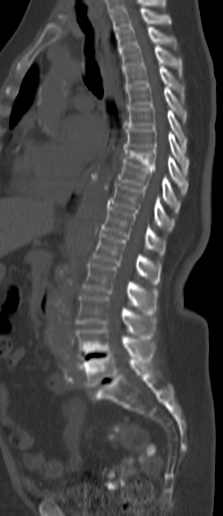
CT, curved sagittal reformat along the spine, bone window.
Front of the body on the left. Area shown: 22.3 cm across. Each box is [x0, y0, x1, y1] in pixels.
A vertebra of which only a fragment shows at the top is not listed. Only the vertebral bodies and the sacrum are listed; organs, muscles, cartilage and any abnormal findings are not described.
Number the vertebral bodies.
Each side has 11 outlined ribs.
Levels are numbered from the top of the neck down, with 7 cervical, then 12 thoracic (whether or not they carry ribs), then lumbar. Counted this way, this spine has four lumbar vertebrae, the last being L4. Other ways of numbering can give other names.
C7: [107, 0, 122, 9] (cut by the top edge). T1 at [111, 11, 130, 26]. The T2 vertebra is at [117, 30, 134, 47]. The T3 vertebra is at [121, 48, 142, 66]. The T4 vertebra is at [125, 66, 147, 86]. The T5 vertebra is at [128, 87, 151, 104]. The T6 vertebra is at [129, 108, 154, 125]. The T7 vertebra is at [128, 129, 155, 146]. T8 at [125, 150, 155, 170]. T9: [119, 163, 151, 185]. T10: [113, 186, 142, 209]. The T11 vertebra is at [106, 210, 134, 235]. T12 at [95, 236, 124, 260]. L1 at [84, 264, 114, 290]. L2 at [78, 297, 109, 323]. L3 at [78, 330, 108, 350]. The L4 vertebra is at [84, 356, 114, 385]. The sacrum and coccyx are at [93, 372, 186, 503].